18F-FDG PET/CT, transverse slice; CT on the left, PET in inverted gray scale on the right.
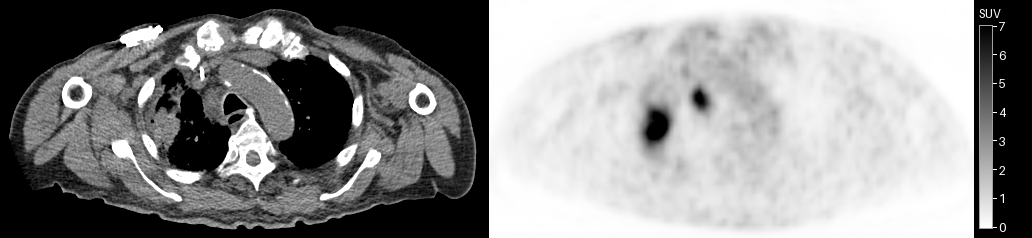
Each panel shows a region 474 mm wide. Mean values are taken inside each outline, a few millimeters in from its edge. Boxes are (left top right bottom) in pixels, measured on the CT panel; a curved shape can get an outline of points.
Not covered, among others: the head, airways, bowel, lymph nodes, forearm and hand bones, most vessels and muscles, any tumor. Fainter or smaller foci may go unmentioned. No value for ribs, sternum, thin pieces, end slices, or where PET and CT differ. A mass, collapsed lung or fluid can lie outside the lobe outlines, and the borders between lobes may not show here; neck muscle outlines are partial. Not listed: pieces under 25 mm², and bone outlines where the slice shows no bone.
The slice passes through the chest.
| Structure | Location | Uptake |
|---|---|---|
| left lower lobe | (287 151 338 168) | - |
| left upper lobe | (270 57 352 154) | SUVmean about 0.6 |
| right upper lobe | (156 72 229 170) | SUVmean about 1.0 |
| aorta | (228 69 293 139) | SUVmean about 2.0 |
| left deep back muscles | (262 174 290 199) | SUVmean about 1.1 |
| right deep back muscles | (219 175 252 200) | SUVmean about 0.9 |
| left clavicle | (258 21 281 47) | SUVmean about 1.8 |
| right clavicle | (196 21 223 50) | SUVmean about 1.8 |
| left humerus | (409 84 436 114) | SUVmean about 0.6 |
| right humerus | (62 77 91 108) | SUVmean about 0.6 |
| left scapula | outline 370,149 379,153 379,159 372,167 366,167 357,174 359,178 354,181 353,189 335,198 322,199 323,194 330,194 344,186 357,172 | - |
| right scapula | outline 120,139 127,142 144,175 160,189 178,195 179,200 155,189 129,158 116,155 113,142 | SUVmean about 0.6 |
| sternum | (242 25 262 43) | - |
| vertebrae (parts of two levels) | (236 115 266 143) and outline 262,141 264,154 275,167 261,177 256,188 249,177 236,171 229,176 220,176 225,168 239,160 240,146 | SUVmean about 1.5 |
| right ribs | (182 46 198 66) and (139 80 153 105) and (143 135 156 157) and (219 140 237 169) and (167 171 201 182) | - |
| left ribs | (285 34 309 57) and (330 57 349 76) and (353 97 361 125) and (337 144 355 165) | - |
There is a focus of increased uptake in the chest, right of the midline, next to the right upper lobe and a right rib (peak over SUV 7, where the scale ends), at (151 103 183 151). There is a focus of increased uptake in the chest, right of the midline, next to the right upper lobe (peak over SUV 7, where the scale ends), at (201 84 222 112).